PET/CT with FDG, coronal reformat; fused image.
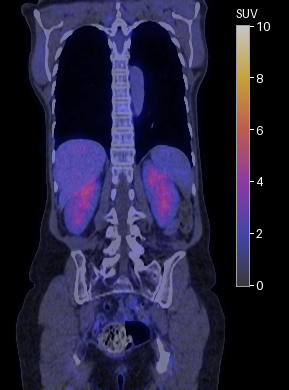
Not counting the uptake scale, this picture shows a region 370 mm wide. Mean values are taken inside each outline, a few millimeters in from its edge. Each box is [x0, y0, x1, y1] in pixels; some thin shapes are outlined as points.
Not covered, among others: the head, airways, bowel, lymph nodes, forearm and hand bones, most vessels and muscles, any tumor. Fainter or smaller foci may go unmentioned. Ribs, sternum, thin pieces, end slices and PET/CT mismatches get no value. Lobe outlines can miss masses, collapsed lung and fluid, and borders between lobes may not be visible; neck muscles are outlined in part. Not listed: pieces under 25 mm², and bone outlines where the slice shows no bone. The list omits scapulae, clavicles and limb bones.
The plane lies in the back part of the trunk.
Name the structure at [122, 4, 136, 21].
Left paraspinal muscles, mean SUV 1.3.
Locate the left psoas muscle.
Outline 137,174 139,176 139,183 142,189 146,207 144,207 140,200 140,197 138,196 140,194 140,191 138,190 136,181.
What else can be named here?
Aorta: [130, 67, 143, 115]; mean SUV 1.6
Right ribs: [90, 24, 97, 27] and [99, 26, 106, 31] and [60, 30, 73, 42] and [108, 39, 111, 48] and [55, 47, 62, 59] and [110, 54, 111, 59] and [53, 64, 57, 76] and [51, 81, 55, 95] and [52, 99, 54, 113] and [52, 122, 54, 136] and [52, 150, 54, 160] and [54, 180, 56, 190]
Left gluteus medius: [172, 259, 189, 301]; mean SUV 0.8
Right psoas muscle: [100, 176, 109, 213]
Sacrum: [88, 264, 131, 299] and [135, 261, 162, 299]; mean SUV 1.0
Right gluteus maximus: [41, 274, 90, 389]; mean SUV 0.7
Left gluteus maximus: [155, 289, 207, 389]; mean SUV 0.7
Right paraspinal muscles: [98, 6, 115, 25] and [98, 238, 103, 245]; mean SUV 1.3
Upper lobe of the right lung: [59, 28, 109, 66]; mean SUV 0.3
Spleen: [151, 144, 191, 198]; mean SUV 1.7
Lower lobe of the left lung: [129, 54, 190, 162]; mean SUV 0.4
Right gluteus medius: [65, 257, 76, 291]; mean SUV 0.8
Left ribs: [130, 22, 137, 29] and [157, 22, 172, 33] and [127, 37, 129, 48] and [171, 37, 178, 48] and [178, 52, 182, 63] and [183, 75, 186, 87] and [183, 97, 186, 106] and [187, 122, 191, 136] and [191, 150, 194, 164] and [192, 184, 194, 192]
Vertebrae (parts of 17 levels): [116, 4, 118, 8] and [116, 11, 119, 16] and [111, 17, 126, 27] and [121, 26, 129, 35] and [105, 28, 115, 35] and [112, 43, 128, 57] and [111, 58, 128, 72] and [111, 73, 128, 85] and [111, 86, 129, 100] and [111, 101, 131, 115] and [111, 116, 132, 130] and [111, 131, 134, 145] and [110, 148, 134, 164] and [111, 167, 132, 183] and [111, 189, 115, 198] and [128, 189, 132, 198] and [104, 208, 115, 222] and [128, 208, 142, 222] and [126, 225, 143, 252] and [105, 227, 113, 237] and [107, 231, 118, 254] and [130, 246, 143, 260] and [102, 247, 106, 254] and [105, 253, 117, 265]; mean SUV 1.5
Right pelvic bone: [70, 249, 87, 303] and [73, 354, 79, 365]; mean SUV 0.8
Liver: [56, 139, 104, 207]; mean SUV 2.3
Left pelvic bone: outline 177,251 185,251 185,254 176,262 172,270 171,303 168,306 162,306 155,301 155,298 163,280 165,261 170,259 and [156, 337, 169, 374]; mean SUV 0.9
Upper lobe of the left lung: [130, 22, 180, 68]; mean SUV 0.4
Lower lobe of the right lung: [54, 60, 110, 153]; mean SUV 0.3
Right kidney: [65, 184, 98, 231]; mean SUV 3.1
Left kidney: [144, 161, 179, 224]; mean SUV 3.3
On PET there is increased uptake at [151, 171, 154, 183], [158, 186, 163, 190] and [160, 197, 166, 209], in or next to the left kidney (highest among them: SUV up to 4.7 here). Increased uptake in or close to the right kidney lies at [80, 186, 91, 205]; SUV up to 4.9 here.